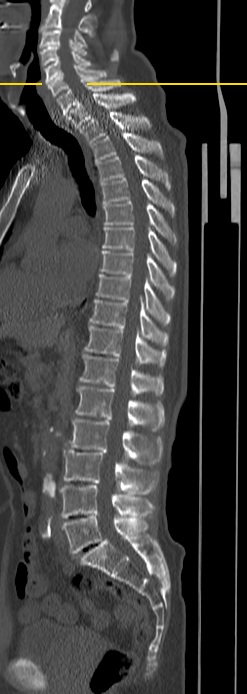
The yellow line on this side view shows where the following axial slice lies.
The slice is at C6.
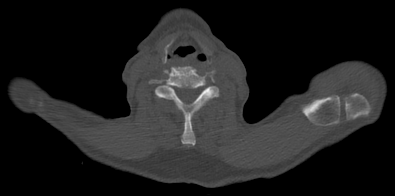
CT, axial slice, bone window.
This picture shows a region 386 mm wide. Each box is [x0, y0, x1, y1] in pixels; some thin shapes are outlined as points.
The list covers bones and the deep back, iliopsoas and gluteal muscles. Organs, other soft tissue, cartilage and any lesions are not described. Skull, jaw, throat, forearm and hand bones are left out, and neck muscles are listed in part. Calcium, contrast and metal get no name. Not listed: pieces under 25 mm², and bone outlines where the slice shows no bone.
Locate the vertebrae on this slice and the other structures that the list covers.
Anatomy:
- C6 vertebra: outline 190,66 191,68 195,69 195,72 199,76 204,76 205,73 209,73 210,71 213,71 212,78 215,81 213,82 211,81 211,77 210,76 205,76 204,79 206,80 206,84 197,85 196,87 190,87 189,85 185,85 184,87 179,87 178,85 163,85 162,87 159,88 159,90 163,94 169,94 173,89 173,93 176,96 176,102 173,99 163,98 162,96 157,95 156,88 158,88 159,86 166,85 167,84 167,80 170,78 170,76 165,71 170,71 171,68 186,69 189,68 and [150, 79, 161, 82]
- Part of C7: outline 208,86 216,86 218,96 208,98 193,111 190,125 195,142 182,142 185,114 176,104 177,99 190,105
- Left clavicle: [301, 96, 340, 123]
- Left scapula: [344, 93, 369, 119]
- Left deep back muscles (part): [197, 114, 216, 141]
- Right deep back muscles (part): [154, 116, 175, 139]